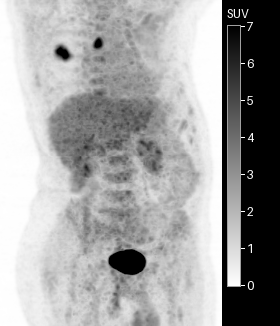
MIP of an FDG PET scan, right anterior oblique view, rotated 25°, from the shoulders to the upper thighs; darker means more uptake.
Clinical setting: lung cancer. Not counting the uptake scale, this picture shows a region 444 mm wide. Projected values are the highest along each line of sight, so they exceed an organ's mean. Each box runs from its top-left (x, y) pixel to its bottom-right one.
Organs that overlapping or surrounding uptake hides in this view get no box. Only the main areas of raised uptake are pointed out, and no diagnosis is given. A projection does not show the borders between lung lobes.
Liver, (46, 90) to (164, 177), projected value about SUV 3.7. Left kidney (134, 133) to (168, 180): peak SUV 5.6 in this picture. Right kidney (68, 138) to (102, 182): peak SUV 6.3 in this picture. Urinary bladder, (107, 248) to (147, 276), peak above SUV 7, the top of the scale.
Focal uptake in the right lung field, in or next to the right upper lobe, at (54, 44) to (71, 59): peak above SUV 7, the top of the scale. A focus of increased uptake lies in the chest, right of the midline, at (92, 37) to (104, 50); peak above SUV 7, the top of the scale.